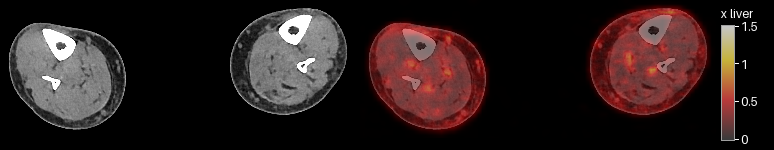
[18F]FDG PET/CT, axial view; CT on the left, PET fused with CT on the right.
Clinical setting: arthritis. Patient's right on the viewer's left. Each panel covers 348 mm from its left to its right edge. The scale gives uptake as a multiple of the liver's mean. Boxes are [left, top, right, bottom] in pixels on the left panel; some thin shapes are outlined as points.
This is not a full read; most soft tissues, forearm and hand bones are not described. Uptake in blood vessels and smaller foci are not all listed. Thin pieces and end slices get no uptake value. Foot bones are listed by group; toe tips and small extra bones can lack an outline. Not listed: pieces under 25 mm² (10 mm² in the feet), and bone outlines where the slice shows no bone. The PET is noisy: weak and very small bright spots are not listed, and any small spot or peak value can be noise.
Lower legs.
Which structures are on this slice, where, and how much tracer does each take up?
| Structure | Location | Uptake |
|---|---|---|
| left fibula | [297, 58, 313, 72] | - |
| right fibula | [44, 75, 60, 89] | - |
| left tibia | [279, 14, 312, 45] | mean uptake 0.1 times the liver's |
| right tibia | [42, 27, 75, 60] | mean uptake 0.1 times the liver's |